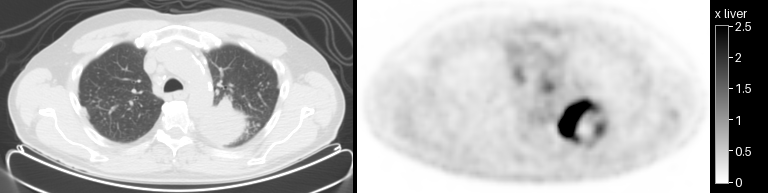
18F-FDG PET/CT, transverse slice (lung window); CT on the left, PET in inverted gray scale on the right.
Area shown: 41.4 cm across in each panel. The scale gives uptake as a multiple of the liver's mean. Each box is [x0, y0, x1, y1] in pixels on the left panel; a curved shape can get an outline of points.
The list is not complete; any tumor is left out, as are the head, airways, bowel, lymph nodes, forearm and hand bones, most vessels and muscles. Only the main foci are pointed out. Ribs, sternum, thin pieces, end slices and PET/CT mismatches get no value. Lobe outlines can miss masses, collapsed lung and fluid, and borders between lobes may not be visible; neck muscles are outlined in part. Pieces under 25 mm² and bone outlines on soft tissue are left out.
Thoracic level.
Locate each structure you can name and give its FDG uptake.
Left lower lobe: [226, 120, 266, 147]. Right lower lobe at [123, 126, 152, 143]. The left upper lobe is at [203, 43, 279, 125], mean uptake 0.3 times the liver's. Right upper lobe, [78, 41, 164, 143], mean uptake 0.3 times the liver's. Aorta [165, 48, 211, 115]: mean uptake 0.7 times the liver's. The left deep back muscles are at [178, 146, 205, 165], mean uptake 0.4 times the liver's. The right deep back muscles are at [143, 145, 170, 164], mean uptake 0.5 times the liver's. Left scapula at outline 302,108 310,108 313,112 302,120 299,127 289,137 275,144 268,151 264,162 249,163 250,158 261,157 273,143 284,139 297,127. Right scapula: outline 46,108 53,109 59,129 69,140 98,151 104,154 106,158 99,157 91,160 87,149 68,141 57,129 54,118 39,112. Sternum at [153, 26, 203, 45]. Vertebrae (parts of two levels) [169, 102, 185, 109] and [165, 108, 189, 132] and [158, 135, 191, 153]: mean uptake 0.7 times the liver's. The right ribs are at [97, 44, 110, 54] and [73, 66, 81, 80] and [71, 95, 80, 114] and [86, 129, 104, 145]. Left ribs at [240, 40, 253, 52] and [273, 62, 283, 72] and [280, 83, 287, 99] and [265, 112, 279, 135] and [190, 121, 193, 130].
A focus of increased uptake lies in the chest, left of the midline, next to the left upper lobe and the aorta, at [200, 99, 240, 142]; peak above 2.5 times the liver's mean, the top of the scale. Focal uptake at the edge of the left lower lobe, at [239, 124, 246, 134]: peak uptake 1.8 times the liver's mean.